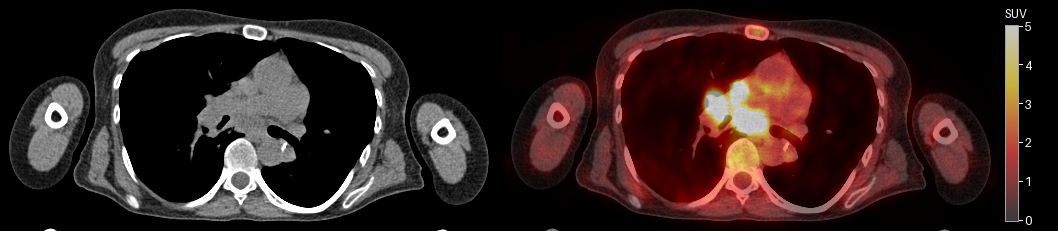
18F-FDG PET/CT, transverse slice; left: CT; right: fused PET/CT.
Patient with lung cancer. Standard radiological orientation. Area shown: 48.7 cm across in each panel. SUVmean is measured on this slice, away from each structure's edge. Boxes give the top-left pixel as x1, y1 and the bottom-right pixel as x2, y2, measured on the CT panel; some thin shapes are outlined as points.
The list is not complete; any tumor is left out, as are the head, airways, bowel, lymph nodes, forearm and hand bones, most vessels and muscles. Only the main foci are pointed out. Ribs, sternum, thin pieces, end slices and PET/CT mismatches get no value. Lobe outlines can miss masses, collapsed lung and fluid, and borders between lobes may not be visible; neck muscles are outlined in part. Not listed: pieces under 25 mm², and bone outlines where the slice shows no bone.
Thoracic level.
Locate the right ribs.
At x1=164 y1=34 x2=188 y2=41 and x1=127 y1=50 x2=138 y2=59 and x1=113 y1=74 x2=122 y2=87 and x1=113 y1=105 x2=118 y2=123 and x1=123 y1=148 x2=135 y2=181 and x1=190 y1=171 x2=225 y2=205.
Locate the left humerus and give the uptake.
At x1=431 y1=118 x2=455 y2=144; SUVmean 0.9.
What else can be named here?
Left upper lobe: x1=278 y1=39 x2=376 y2=172; SUVmean 0.4
Right humerus: x1=45 y1=102 x2=67 y2=128; SUVmean 1.3
Aorta: x1=253 y1=56 x2=291 y2=92 and x1=258 y1=139 x2=285 y2=166; SUVmean 1.8
Left ribs: x1=320 y1=44 x2=340 y2=52 and x1=363 y1=62 x2=374 y2=76 and x1=375 y1=90 x2=382 y2=106 and x1=375 y1=117 x2=380 y2=132 and x1=360 y1=145 x2=369 y2=166 and outline 258,170 266,185 278,197 303,208 319,207 328,201 340,189 350,171 352,173 345,189 325,209 296,212 268,199 255,179
Left scapula: x1=343 y1=181 x2=371 y2=207
Right deep back muscles: x1=210 y1=194 x2=235 y2=210; SUVmean 1.3
Sternum: x1=243 y1=25 x2=266 y2=40
Right middle lobe: x1=167 y1=110 x2=199 y2=119
Right upper lobe: x1=119 y1=33 x2=277 y2=132; SUVmean 0.6
Pulmonary artery: x1=241 y1=84 x2=309 y2=123; SUVmean 1.8
Right lower lobe: x1=123 y1=117 x2=242 y2=201; SUVmean 0.8
Right scapula: x1=130 y1=198 x2=136 y2=205
Vertebrae (parts of two levels): x1=224 y1=139 x2=255 y2=192 and x1=233 y1=193 x2=246 y2=203
Left deep back muscles: x1=246 y1=196 x2=274 y2=213; SUVmean 1.2
Left lower lobe: x1=261 y1=139 x2=346 y2=206; SUVmean 0.4
An area of increased uptake lies in the chest, near the midline, next to the right upper lobe and the pulmonary artery, covering x1=202 y1=80 x2=266 y2=135; peak above SUV 5, the top of the scale.